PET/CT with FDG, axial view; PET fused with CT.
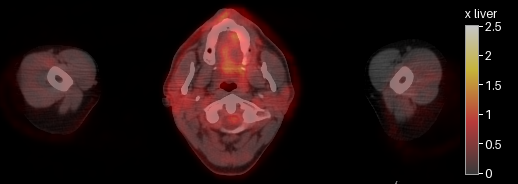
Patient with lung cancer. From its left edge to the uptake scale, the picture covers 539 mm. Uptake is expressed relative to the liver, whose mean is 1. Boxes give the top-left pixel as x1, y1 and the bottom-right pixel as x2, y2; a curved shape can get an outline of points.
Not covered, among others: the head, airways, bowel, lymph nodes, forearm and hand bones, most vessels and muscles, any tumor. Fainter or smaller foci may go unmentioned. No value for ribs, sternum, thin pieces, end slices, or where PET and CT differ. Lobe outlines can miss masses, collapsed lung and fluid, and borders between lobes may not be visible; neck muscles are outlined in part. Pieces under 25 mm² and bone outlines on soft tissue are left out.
Level of the upper cervical spine.
Left humerus at x1=390 y1=67 x2=413 y2=93. The right humerus is at x1=48 y1=67 x2=71 y2=91. The cervical vertebrae (parts of two levels) are at outline 230,95 267,111 269,116 247,121 241,105 229,100 215,111 216,120 209,121 204,109 and x1=226 y1=103 x2=234 y2=112 and x1=232 y1=127 x2=243 y2=132.